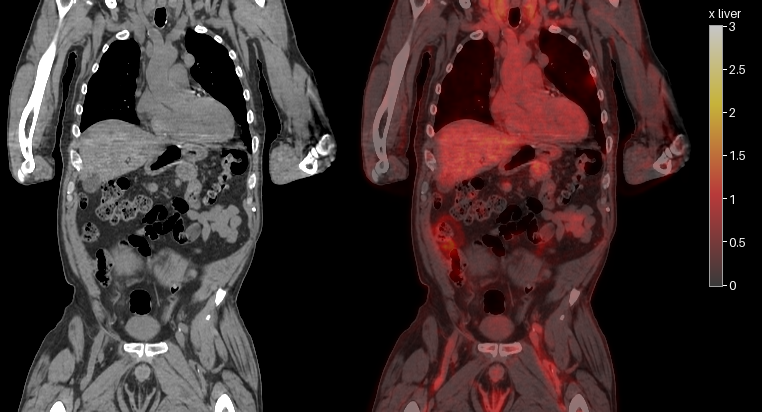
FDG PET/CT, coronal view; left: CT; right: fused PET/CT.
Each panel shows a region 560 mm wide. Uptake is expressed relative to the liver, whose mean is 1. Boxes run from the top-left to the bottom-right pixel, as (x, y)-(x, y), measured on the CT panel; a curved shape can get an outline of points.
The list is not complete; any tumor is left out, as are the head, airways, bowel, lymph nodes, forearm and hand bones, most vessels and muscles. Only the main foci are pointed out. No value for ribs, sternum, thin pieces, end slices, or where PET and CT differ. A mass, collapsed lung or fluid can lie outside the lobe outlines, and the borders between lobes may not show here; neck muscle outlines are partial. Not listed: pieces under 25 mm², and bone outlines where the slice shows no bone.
The plane lies in the front part of the trunk.
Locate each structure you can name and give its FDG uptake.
[{"structure": "urinary bladder", "location": "(125, 323)-(159, 339)", "uptake": "peak uptake 0.6 times the liver's mean"}, {"structure": "gallbladder", "location": "(83, 179)-(99, 193)", "uptake": "mean uptake 0.5 times the liver's"}, {"structure": "liver", "location": "(80, 122)-(171, 182)", "uptake": "here 1.0 times the whole liver's mean"}, {"structure": "right middle lobe", "location": "(80, 88)-(138, 131)", "uptake": "mean uptake 0.3 times the liver's"}, {"structure": "left upper lobe", "location": "outline (189, 32) (210, 38) (225, 51) (241, 89) (245, 124) (250, 142) (249, 151) (242, 140) (242, 126) (236, 124) (230, 110) (222, 102) (208, 94) (190, 74) (190, 69) (195, 65) (195, 57) (188, 53) (185, 47) (186, 37)", "uptake": "mean uptake 0.3 times the liver's"}, {"structure": "right upper lobe", "location": "(89, 43)-(139, 91)", "uptake": "mean uptake 0.3 times the liver's"}, {"structure": "stomach", "location": "(145, 145)-(206, 175)", "uptake": "mean uptake 0.5 times the liver's"}, {"structure": "left thyroid lobe", "location": "(169, 0)-(175, 6)"}, {"structure": "right thyroid lobe", "location": "(146, 0)-(154, 12)"}, {"structure": "myocardium", "location": "(184, 97)-(234, 141)", "uptake": "mean uptake 0.8 times the liver's"}, {"structure": "right atrium", "location": "(137, 89)-(170, 116)", "uptake": "mean uptake 0.9 times the liver's"}, {"structure": "left ventricle", "location": "(197, 101)-(228, 137)", "uptake": "mean uptake 0.8 times the liver's"}, {"structure": "right ventricle", "location": "(151, 110)-(206, 141)", "uptake": "mean uptake 0.8 times the liver's"}, {"structure": "aorta", "location": "(146, 47)-(178, 107)", "uptake": "mean uptake 0.9 times the liver's"}, {"structure": "left external iliac or femoral artery", "location": "(178, 323)-(188, 332)"}, {"structure": "right femoral artery", "location": "(92, 331)-(102, 352)"}, {"structure": "left external iliac or femoral vein", "location": "(176, 330)-(184, 348)", "uptake": "mean uptake 0.8 times the liver's"}, {"structure": "pulmonary artery", "location": "(169, 65)-(193, 97)", "uptake": "mean uptake 0.9 times the liver's"}, {"structure": "left iliopsoas", "location": "(190, 296)-(214, 367)", "uptake": "mean uptake 0.2 times the liver's"}, {"structure": "left pubic bone", "location": "(145, 343)-(166, 357)", "uptake": "mean uptake 0.6 times the liver's"}, {"structure": "left ilium", "location": "(215, 289)-(224, 304)"}, {"structure": "right pubic bone near the pubic tubercle", "location": "(125, 343)-(143, 355)", "uptake": "mean uptake 0.5 times the liver's"}, {"structure": "right clavicle", "location": "(106, 0)-(115, 8)", "uptake": "mean uptake 0.2 times the liver's"}, {"structure": "left femur", "location": "(214, 393)-(234, 411)", "uptake": "mean uptake 0.3 times the liver's"}, {"structure": "right femur", "location": "(50, 400)-(65, 411)", "uptake": "mean uptake 0.2 times the liver's"}, {"structure": "left humerus", "location": "(316, 135)-(331, 154) and (256, 0)-(264, 6)", "uptake": "mean uptake 0.3 times the liver's"}, {"structure": "right humerus", "location": "outline (56, 0) (75, 0) (60, 21) (53, 59) (43, 88) (31, 136) (31, 156) (34, 168) (31, 172) (23, 173) (21, 166) (25, 158) (20, 149) (20, 119) (32, 94) (41, 57) (50, 46) (58, 28) (59, 10)", "uptake": "mean uptake 0.2 times the liver's"}, {"structure": "right ribs", "location": "(116, 31)-(129, 39) and (102, 44)-(107, 52) and (92, 63)-(98, 72) and (82, 84)-(87, 93) and (77, 104)-(82, 113) and (73, 125)-(79, 137) and (71, 151)-(80, 168)"}, {"structure": "left ribs", "location": "(195, 26)-(206, 33) and (214, 35)-(221, 43) and (229, 50)-(235, 59) and (236, 67)-(241, 77) and (243, 89)-(248, 100) and (247, 111)-(253, 122) and (252, 138)-(257, 153) and (249, 174)-(254, 182)"}]
Focal uptake at the edge of the right thyroid lobe, at (144, 0)-(147, 2): peak uptake 1.5 times the liver's mean.